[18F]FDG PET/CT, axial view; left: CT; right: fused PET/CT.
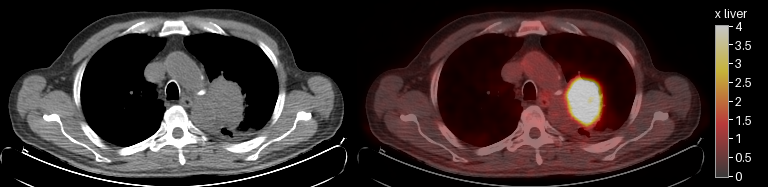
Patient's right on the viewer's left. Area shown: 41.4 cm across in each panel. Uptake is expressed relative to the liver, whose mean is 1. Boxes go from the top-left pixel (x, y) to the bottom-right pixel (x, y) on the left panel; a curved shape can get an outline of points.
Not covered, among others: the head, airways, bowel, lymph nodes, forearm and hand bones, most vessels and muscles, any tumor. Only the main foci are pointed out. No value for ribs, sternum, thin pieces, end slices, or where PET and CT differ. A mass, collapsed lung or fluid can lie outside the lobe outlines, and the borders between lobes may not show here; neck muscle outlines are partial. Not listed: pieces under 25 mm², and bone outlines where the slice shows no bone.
Chest.
| Structure | Location | Uptake |
|---|---|---|
| left upper lobe | (186, 33) to (277, 125) | mean uptake 0.3 times the liver's |
| right upper lobe | (81, 33) to (161, 144) | mean uptake 0.3 times the liver's |
| aorta | (192, 84) to (240, 127) and (165, 51) to (203, 90) | mean uptake 0.8 times the liver's away from the focus |
| left deep back muscles | (185, 145) to (211, 161) | mean uptake 0.5 times the liver's |
| right deep back muscles | (149, 146) to (176, 164) | mean uptake 0.5 times the liver's |
| left scapula | outline (300, 111) (309, 113) (309, 118) (299, 119) (293, 129) (280, 139) (264, 146) (254, 159) (247, 158) (265, 143) (280, 137) (290, 130) | - |
| right scapula | outline (51, 114) (58, 116) (66, 134) (109, 160) (97, 160) (91, 150) (72, 141) (64, 134) (57, 121) (46, 120) (44, 118) (44, 115) | - |
| sternum | (159, 21) to (189, 36) | - |
| vertebrae (parts of two levels) | outline (171, 107) (181, 107) (185, 111) (187, 131) (202, 138) (202, 144) (190, 142) (180, 147) (165, 144) (156, 150) (150, 148) (167, 133) (165, 116) and (179, 151) to (184, 163) | - |
| right ribs | (122, 29) to (129, 35) and (74, 68) to (82, 104) and outline (162, 124) (165, 128) (164, 132) (157, 135) (145, 148) (128, 154) (122, 153) (122, 150) (126, 147) (136, 145) (154, 136) and (83, 126) to (104, 148) | - |
| left ribs | (213, 27) to (225, 34) and (260, 44) to (277, 66) and (273, 95) to (283, 122) and (191, 125) to (196, 131) and (228, 138) to (262, 152) | - |
An area of increased uptake lies at the edge of the aorta, covering (209, 75) to (247, 127); peak above 4 times the liver's mean, the top of the scale.